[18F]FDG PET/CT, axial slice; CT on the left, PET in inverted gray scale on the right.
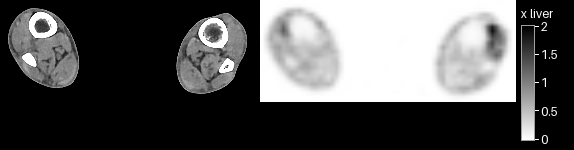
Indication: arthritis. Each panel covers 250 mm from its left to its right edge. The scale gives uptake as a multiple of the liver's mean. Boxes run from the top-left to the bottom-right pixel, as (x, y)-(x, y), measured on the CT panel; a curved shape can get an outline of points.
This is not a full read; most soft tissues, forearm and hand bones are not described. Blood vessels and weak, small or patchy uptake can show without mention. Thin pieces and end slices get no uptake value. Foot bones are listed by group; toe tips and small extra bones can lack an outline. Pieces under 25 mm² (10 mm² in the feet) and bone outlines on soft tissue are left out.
The slice passes through the lower legs.
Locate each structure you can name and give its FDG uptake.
On this slice:
- Left fibula: (220, 58)-(234, 74)
- Right fibula: (23, 53)-(36, 66)
- Left tibia: (198, 18)-(228, 48); mean uptake 0.1 times the liver's
- Right tibia: (29, 12)-(58, 38); mean uptake 0.1 times the liver's
A focus of increased uptake lies in the left lower leg, next to the left tibia, at (226, 23)-(244, 59); peak uptake 1.9 times the liver's mean. A blood vessel, other physiologic uptake, inflammation or a lesion can look like this.